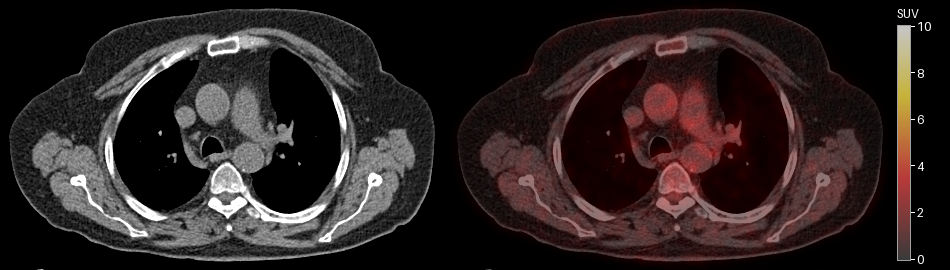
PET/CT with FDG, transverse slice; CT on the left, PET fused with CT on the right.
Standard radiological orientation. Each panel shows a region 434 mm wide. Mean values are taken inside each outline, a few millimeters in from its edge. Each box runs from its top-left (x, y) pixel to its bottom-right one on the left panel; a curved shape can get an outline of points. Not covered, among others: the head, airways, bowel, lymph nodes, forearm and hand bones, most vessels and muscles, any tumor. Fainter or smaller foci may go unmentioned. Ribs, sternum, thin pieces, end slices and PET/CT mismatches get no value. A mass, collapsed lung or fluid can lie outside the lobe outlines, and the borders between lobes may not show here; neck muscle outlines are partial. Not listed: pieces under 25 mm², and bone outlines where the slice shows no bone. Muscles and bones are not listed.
The slice passes through the chest.
Anatomy and uptake:
- Left lower lobe: (253, 173) to (309, 212); SUVmean about 0.6
- Left upper lobe: (257, 50) to (339, 203); SUVmean about 0.6
- Right upper lobe: (114, 62) to (207, 209); SUVmean about 0.6
- Aorta: (196, 84) to (230, 123) and (233, 142) to (264, 172); SUVmean about 2.1
- Pulmonary artery: (233, 88) to (270, 144); SUVmean about 2.1